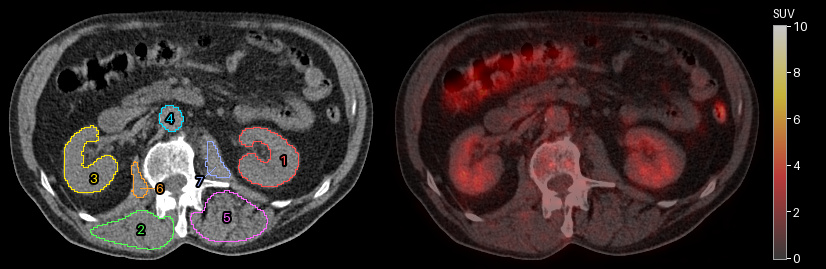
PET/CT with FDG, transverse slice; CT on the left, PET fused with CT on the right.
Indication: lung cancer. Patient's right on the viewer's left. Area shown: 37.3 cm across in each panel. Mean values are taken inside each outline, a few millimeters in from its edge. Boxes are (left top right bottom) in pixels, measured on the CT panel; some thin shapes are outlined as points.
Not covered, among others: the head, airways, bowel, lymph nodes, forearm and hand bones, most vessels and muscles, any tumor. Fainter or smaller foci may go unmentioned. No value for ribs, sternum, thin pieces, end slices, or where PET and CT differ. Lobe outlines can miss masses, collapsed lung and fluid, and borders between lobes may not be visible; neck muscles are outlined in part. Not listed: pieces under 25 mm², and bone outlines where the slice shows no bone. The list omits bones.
Abdominal level.
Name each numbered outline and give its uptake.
1: left kidney, SUVmean 2.2
2: right deep back muscles, SUVmean 0.8
3: right kidney, SUVmean 2.3
4: aorta, SUVmean 1.5
5: left deep back muscles, SUVmean 0.6
6: right psoas, SUVmean 0.9
7: left psoas, SUVmean 0.6
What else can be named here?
Pancreas: (151 81 166 89) and (124 96 133 104)
Inferior vena cava: (134 119 146 129)